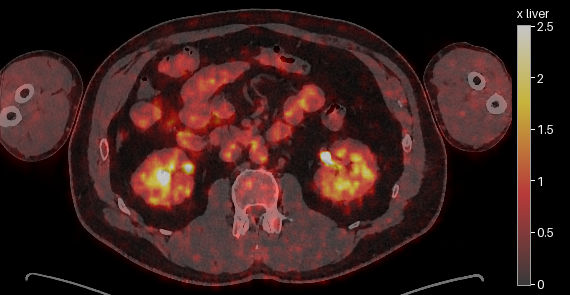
FDG PET/CT, axial slice; PET fused with CT.
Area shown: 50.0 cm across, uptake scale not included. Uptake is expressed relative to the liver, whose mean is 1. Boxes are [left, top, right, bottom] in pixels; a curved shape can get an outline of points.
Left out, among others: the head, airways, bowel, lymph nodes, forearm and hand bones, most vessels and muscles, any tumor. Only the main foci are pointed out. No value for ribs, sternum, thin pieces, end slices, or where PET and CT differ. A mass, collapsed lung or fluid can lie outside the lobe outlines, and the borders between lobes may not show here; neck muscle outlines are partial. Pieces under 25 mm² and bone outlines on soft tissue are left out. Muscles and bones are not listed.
The slice passes through the abdomen.
On this slice:
- Left kidney: [315, 140, 377, 199]; mean uptake 1.2 times the liver's
- Right kidney: [132, 147, 192, 203]; mean uptake 1.3 times the liver's
- Pancreas: [210, 127, 226, 143]
- Aorta: [249, 144, 268, 163]; mean uptake 0.9 times the liver's
- Inferior vena cava: [219, 143, 240, 160]; mean uptake 1.0 times the liver's
On PET there is increased uptake at [321, 152, 333, 164], in or next to the left kidney (peak over 2.5 x liver, where the scale ends). Increased uptake in or close to the right kidney lies at [156, 169, 169, 186] and [184, 164, 192, 172]; brightest of these: peak over 2.5 x liver, where the scale ends.